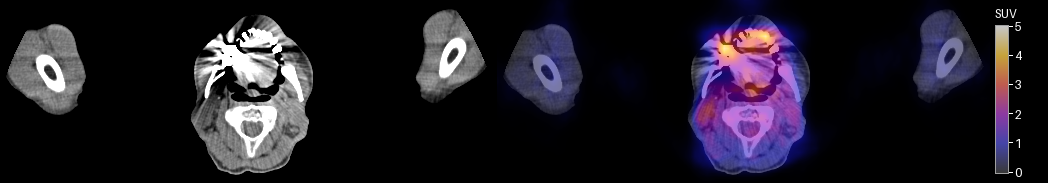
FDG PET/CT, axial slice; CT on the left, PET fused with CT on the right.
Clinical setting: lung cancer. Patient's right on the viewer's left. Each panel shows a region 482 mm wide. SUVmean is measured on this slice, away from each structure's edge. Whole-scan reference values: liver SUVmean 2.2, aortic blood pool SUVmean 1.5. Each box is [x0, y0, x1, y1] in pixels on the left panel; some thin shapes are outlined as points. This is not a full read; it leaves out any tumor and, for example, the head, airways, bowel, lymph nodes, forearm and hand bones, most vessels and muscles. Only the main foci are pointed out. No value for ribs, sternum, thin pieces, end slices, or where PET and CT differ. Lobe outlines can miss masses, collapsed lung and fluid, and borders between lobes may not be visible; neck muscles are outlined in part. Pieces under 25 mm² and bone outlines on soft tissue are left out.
Level of the upper cervical spine.
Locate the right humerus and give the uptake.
At [36, 54, 65, 91]; SUVmean about 0.6.
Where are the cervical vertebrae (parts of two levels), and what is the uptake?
At [230, 105, 275, 156] and [226, 110, 232, 121]; SUVmean about 1.9.
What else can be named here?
Left humerus: [439, 37, 465, 77]; SUVmean about 0.5
A focus of increased uptake lies at the level of the upper neck, over 4 cm in front of the spine, near the midline, at [240, 31, 276, 50]; peak SUV 4.4 in this picture. There is a focus of increased uptake at the level of the upper neck, over 4 cm in front of the spine (peak SUV 4.4 in this picture), at [221, 39, 240, 59].